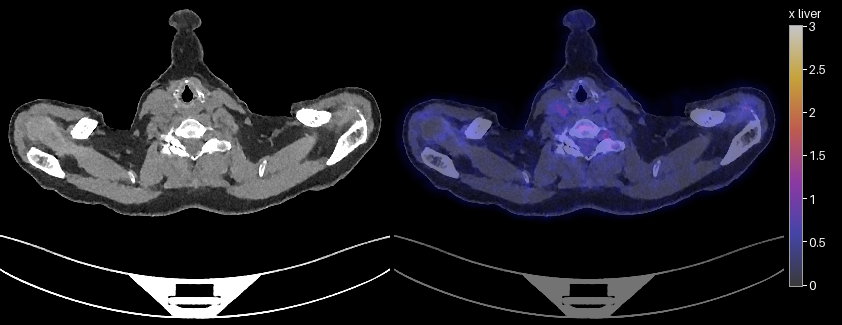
PET/CT with FDG, transverse slice; left: CT; right: fused PET/CT.
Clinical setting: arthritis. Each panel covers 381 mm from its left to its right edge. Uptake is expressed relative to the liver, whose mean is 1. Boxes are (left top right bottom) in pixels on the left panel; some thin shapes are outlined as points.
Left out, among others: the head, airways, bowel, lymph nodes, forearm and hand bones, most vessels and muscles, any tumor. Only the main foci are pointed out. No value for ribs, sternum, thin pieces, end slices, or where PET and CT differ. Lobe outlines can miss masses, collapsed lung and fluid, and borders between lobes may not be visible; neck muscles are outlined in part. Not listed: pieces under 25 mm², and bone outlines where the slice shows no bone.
Level of the thoracic inlet.
Structures:
- Left paraspinal muscles: (199 155 225 181); about 0.3 x liver
- Right paraspinal muscles: (164 156 188 181); about 0.3 x liver
- Left clavicle: (293 108 336 125); about 0.5 x liver
- Right clavicle: (68 117 98 137); about 0.3 x liver
- Left scapula: outline 351,106 361,112 365,139 325,168 323,166 334,147 352,128 346,119; about 0.3 x liver
- Right scapula: (30 138 67 180); about 0.3 x liver
- Vertebrae (parts of two levels): (164 120 206 139) and outline 210,140 227,141 230,148 200,157 195,163 186,154 179,154 176,150 172,156 162,157 157,154 159,149 175,141 187,155 196,157; about 0.8 x liver